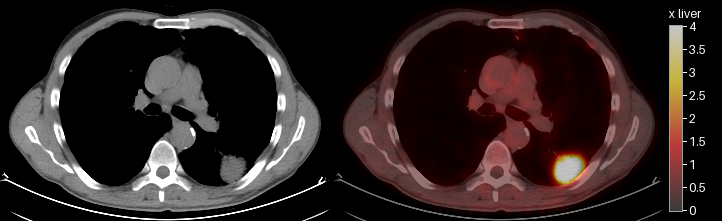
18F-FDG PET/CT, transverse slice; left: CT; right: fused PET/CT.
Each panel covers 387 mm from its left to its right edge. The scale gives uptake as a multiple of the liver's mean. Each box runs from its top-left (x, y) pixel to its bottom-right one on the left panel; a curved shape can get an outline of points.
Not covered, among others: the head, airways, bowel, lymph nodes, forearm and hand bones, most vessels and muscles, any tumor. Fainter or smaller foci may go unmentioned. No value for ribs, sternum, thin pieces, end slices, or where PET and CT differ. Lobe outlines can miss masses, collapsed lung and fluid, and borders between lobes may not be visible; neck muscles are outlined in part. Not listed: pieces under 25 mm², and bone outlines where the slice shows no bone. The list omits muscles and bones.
Thoracic level.
[{"structure": "left lower lobe", "location": "(180, 123) to (262, 185)", "uptake": "mean uptake 0.3 times the liver's"}, {"structure": "right lower lobe", "location": "(75, 114) to (171, 185)", "uptake": "mean uptake 0.2 times the liver's"}, {"structure": "left upper lobe", "location": "(184, 27) to (276, 148)", "uptake": "mean uptake 0.2 times the liver's"}, {"structure": "right upper lobe", "location": "(59, 22) to (181, 153)", "uptake": "mean uptake 0.2 times the liver's"}, {"structure": "aorta", "location": "(149, 55) to (179, 84) and (169, 122) to (194, 149)", "uptake": "mean uptake 0.7 times the liver's"}, {"structure": "pulmonary artery", "location": "outline (189, 65) (199, 72) (198, 99) (201, 108) (214, 122) (211, 128) (200, 124) (197, 114) (182, 98) (170, 101) (161, 98) (179, 81) (183, 70)", "uptake": "mean uptake 0.7 times the liver's"}]
Focal uptake in the chest, left of the midline, next to the left lower lobe and a left rib, at (217, 152) to (253, 186): peak above 4 times the liver's mean, the top of the scale.